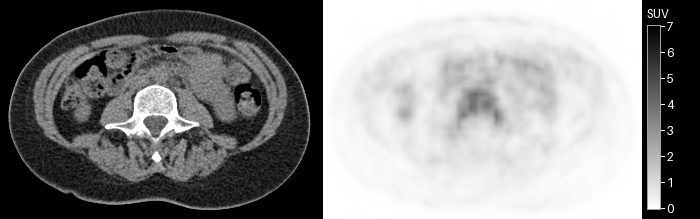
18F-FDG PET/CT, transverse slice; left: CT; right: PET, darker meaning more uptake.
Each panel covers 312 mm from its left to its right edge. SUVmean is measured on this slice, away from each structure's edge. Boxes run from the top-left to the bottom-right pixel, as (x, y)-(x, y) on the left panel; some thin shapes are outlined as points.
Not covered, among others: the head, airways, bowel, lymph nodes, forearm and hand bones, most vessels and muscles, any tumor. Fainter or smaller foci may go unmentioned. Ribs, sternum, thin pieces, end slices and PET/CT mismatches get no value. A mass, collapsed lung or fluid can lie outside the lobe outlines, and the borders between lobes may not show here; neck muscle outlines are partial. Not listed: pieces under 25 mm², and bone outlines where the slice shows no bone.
Abdomen.
Right kidney at (74, 105)-(90, 121). The aorta is at (151, 65)-(168, 82), SUVmean 1.7. Left deep back muscles (163, 134)-(221, 179): SUVmean 0.7. Right deep back muscles (91, 136)-(150, 179): SUVmean 0.7. Left psoas, (179, 90)-(210, 126), SUVmean 1.1. Right psoas, (102, 91)-(132, 122), SUVmean 0.9. Vertebrae (parts of two levels) (106, 85)-(198, 135) and (153, 153)-(159, 159): SUVmean 3.0.